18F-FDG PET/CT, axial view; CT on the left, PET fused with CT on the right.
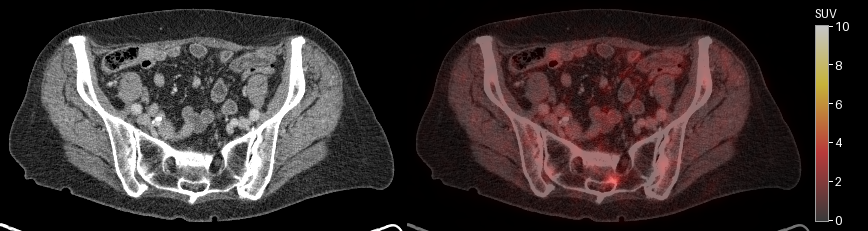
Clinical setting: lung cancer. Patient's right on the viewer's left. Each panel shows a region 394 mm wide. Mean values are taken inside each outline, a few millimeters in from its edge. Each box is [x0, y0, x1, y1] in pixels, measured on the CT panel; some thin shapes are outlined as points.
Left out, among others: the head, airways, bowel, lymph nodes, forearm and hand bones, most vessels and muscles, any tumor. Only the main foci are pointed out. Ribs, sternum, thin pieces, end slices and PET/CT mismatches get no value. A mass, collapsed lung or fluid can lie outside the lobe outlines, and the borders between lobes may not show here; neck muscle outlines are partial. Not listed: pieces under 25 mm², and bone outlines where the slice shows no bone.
The slice passes through the pelvis.
Left iliac artery: [250, 109, 259, 119]. Right iliac artery at [131, 103, 141, 113]. The left iliac vein is at [236, 117, 250, 128]. Right iliac vein: [137, 114, 149, 124]. Right deep back muscles at [162, 191, 185, 201]. The left gluteus maximus is at outline 317,143 324,143 327,148 318,162 281,184 274,182 283,166, SUVmean 0.8. Right gluteus maximus, outline 63,145 98,158 112,172 118,185 108,185 68,161 63,154, SUVmean 0.7. The left gluteus medius is at outline 320,60 329,63 338,75 341,102 335,122 284,161 277,162 277,145 283,132 294,118 312,108 319,99, SUVmean 1.0. The right gluteus medius is at outline 51,72 55,74 64,101 105,135 110,156 100,156 69,141 53,124 42,99 43,82, SUVmean 0.9. Left gluteus minimus, outline 305,48 316,55 318,65 315,99 292,121 285,122 285,115 300,101 307,88 302,67, SUVmean 0.9. Right gluteus minimus outline 68,52 73,55 76,91 95,112 96,119 83,113 66,97 63,60: SUVmean 0.9. Left iliacus, outline 288,51 292,57 286,101 272,116 265,116 266,106 282,81, SUVmean 1.2. Left psoas [245, 75, 267, 105]: SUVmean 1.3. Right psoas, [117, 74, 144, 104], SUVmean 1.0. Right iliacus: outline 93,74 110,102 125,112 122,116 109,113 100,104 93,87. Left ilium, outline 297,37 304,40 301,45 304,91 279,122 269,181 258,198 240,198 240,189 251,179 253,132 287,101 293,54 291,42, SUVmean 1.4. The right ilium is at outline 77,35 84,37 88,73 99,104 135,129 133,173 136,181 144,186 138,196 125,190 117,174 113,146 103,118 77,90 77,57 69,42 69,38, SUVmean 1.2. Sacrum, [136, 131, 253, 202], SUVmean 1.0.